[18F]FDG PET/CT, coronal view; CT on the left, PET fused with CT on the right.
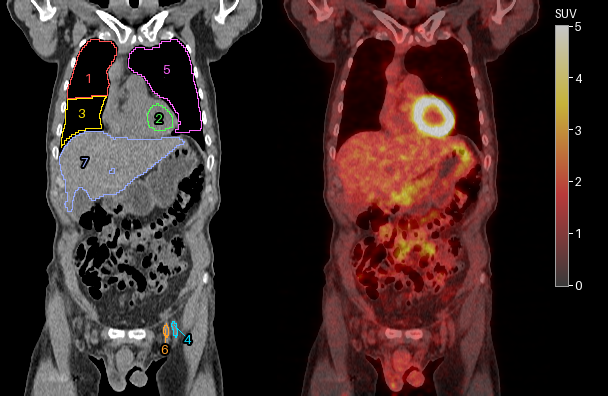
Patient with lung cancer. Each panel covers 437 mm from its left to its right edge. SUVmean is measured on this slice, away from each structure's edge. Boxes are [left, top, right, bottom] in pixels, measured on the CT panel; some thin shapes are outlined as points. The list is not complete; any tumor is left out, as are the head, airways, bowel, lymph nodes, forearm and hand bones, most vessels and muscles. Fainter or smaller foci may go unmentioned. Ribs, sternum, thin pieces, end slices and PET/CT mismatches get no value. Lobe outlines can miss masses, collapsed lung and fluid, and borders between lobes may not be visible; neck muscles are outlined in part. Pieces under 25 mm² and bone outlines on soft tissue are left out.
The plane lies in the front part of the trunk.
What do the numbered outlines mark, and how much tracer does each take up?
1: right upper lobe, SUVmean 0.5
2: left ventricle, SUVmean 3.1
3: right middle lobe, SUVmean 0.4
4: left external iliac or femoral artery
5: left upper lobe, SUVmean 0.5
6: left femoral vein
7: liver, SUVmean 2.0
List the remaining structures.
Gallbladder: [73, 188, 91, 213]; SUVmean 1.5
Left lower lobe: [188, 131, 203, 147]
Stomach: [103, 143, 197, 215]; SUVmean 1.9
Myocardium: [138, 98, 179, 134]; above SUV 5, the top of the scale
Right atrium: [100, 94, 118, 127]; SUVmean 1.5
Right ventricle: [114, 90, 149, 138]; SUVmean 2.0
Aorta: [109, 62, 121, 87]
Pulmonary artery: [125, 73, 146, 91]; SUVmean 1.5
Left iliopsoas: [184, 295, 197, 327]
Left pubic bone near the pubic tubercle: [129, 328, 144, 339]; SUVmean 1.5
Right pubic bone near the pubic tubercle: [108, 328, 123, 337]
Left clavicle: [141, 11, 166, 40]; SUVmean 0.9
Right clavicle: outline 97,11 104,11 116,19 118,23 130,28 130,35 125,42 119,42 113,28 102,20; SUVmean 1.1
Left humerus: [215, 0, 237, 23]; SUVmean 0.8
Right humerus: [31, 0, 55, 22]; SUVmean 1.1
Sternum: [129, 36, 135, 42] and [139, 36, 142, 42]
Right ribs: [100, 34, 109, 40] and [79, 39, 85, 46] and [71, 58, 74, 67] and [64, 81, 67, 89] and [61, 103, 64, 112] and [56, 126, 61, 134] and [53, 146, 57, 159]
Left ribs: [162, 36, 172, 38] and [186, 45, 190, 53] and [194, 68, 196, 78] and [198, 90, 202, 98] and [202, 113, 205, 123] and [205, 135, 209, 144] and [206, 156, 212, 170]